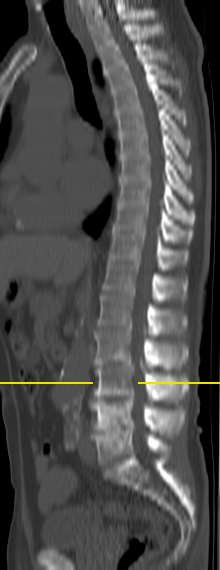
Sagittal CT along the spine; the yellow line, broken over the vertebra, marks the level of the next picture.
The line runs through the body of L3.
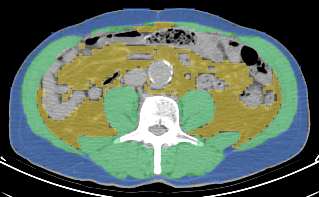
Transverse CT slice, soft-tissue window, with three tissues tinted.
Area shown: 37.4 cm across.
Tissue areas on this L3 slice:
Yellow: visceral fat, 140 cm²
Green: skeletal muscle, 166 cm²
Blue: subcutaneous fat, 134 cm²